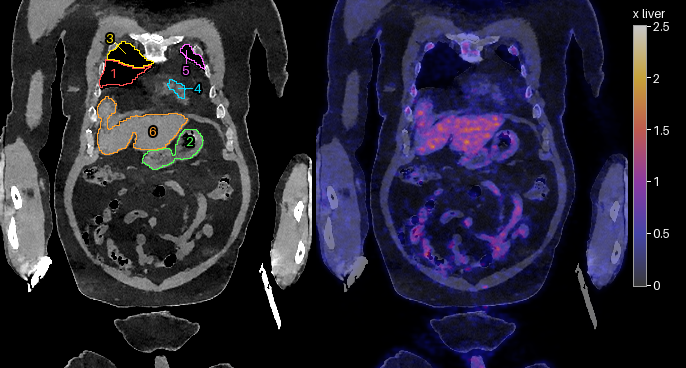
[18F]FDG PET/CT, coronal view; CT on the left, PET fused with CT on the right.
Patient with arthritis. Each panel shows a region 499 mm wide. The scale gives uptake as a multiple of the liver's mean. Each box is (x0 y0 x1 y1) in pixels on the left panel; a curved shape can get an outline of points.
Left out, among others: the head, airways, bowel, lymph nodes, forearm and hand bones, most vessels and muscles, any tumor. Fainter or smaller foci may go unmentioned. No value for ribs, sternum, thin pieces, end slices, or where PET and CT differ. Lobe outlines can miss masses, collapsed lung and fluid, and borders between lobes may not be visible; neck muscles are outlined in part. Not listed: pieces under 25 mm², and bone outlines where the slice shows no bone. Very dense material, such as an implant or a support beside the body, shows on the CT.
The plane lies in the front part of the trunk.
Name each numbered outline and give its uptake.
1: right middle lobe, mean uptake 0.1 times the liver's
2: stomach, mean uptake 0.5 times the liver's
3: right upper lobe, mean uptake 0.2 times the liver's
4: right ventricle
5: left upper lobe
6: liver, here 1.0 times the whole liver's mean
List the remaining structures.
Sternum: (140 34 166 62)
Right ribs: (108 43 115 50) and (99 63 104 72) and (94 85 99 97) and (89 108 95 119)
Left ribs: (194 45 198 48) and (204 65 208 77) and (209 86 215 97) and (216 105 224 117)